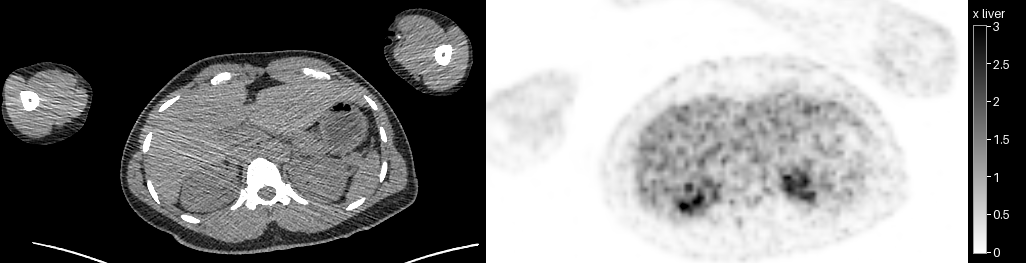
PET/CT with FDG, transverse slice; CT on the left, PET in inverted gray scale on the right.
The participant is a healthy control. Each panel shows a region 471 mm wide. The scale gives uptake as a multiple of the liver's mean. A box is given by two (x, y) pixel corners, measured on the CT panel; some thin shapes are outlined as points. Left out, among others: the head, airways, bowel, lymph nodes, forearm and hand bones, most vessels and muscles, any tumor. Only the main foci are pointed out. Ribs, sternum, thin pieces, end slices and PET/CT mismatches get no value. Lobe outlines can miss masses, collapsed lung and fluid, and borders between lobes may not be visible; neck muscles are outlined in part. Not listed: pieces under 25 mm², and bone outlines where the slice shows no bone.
Abdomen.
Structures:
- Left kidney: (292, 159)-(346, 200); mean uptake 1.5 times the liver's
- Right kidney: (181, 165)-(235, 210); mean uptake 1.6 times the liver's
- Liver: (149, 79)-(358, 204); mean uptake on this slice 1.0 times the whole liver's mean
- Pancreas: (301, 136)-(323, 154)
- Spleen: (345, 150)-(380, 201); mean uptake 0.8 times the liver's
- Stomach: (319, 101)-(367, 155); mean uptake 0.8 times the liver's
- Aorta: (267, 142)-(289, 161); mean uptake 1.0 times the liver's
- Inferior vena cava: (229, 141)-(255, 163); mean uptake 1.0 times the liver's
- Left deep back muscles: (274, 203)-(333, 230); mean uptake 0.2 times the liver's
- Right deep back muscles: (208, 208)-(267, 236); mean uptake 0.3 times the liver's
- Left humerus: (435, 45)-(451, 65); mean uptake 0.1 times the liver's
- Right humerus: (20, 91)-(39, 110); mean uptake 0.3 times the liver's
- Vertebra: (246, 159)-(288, 209); mean uptake 0.8 times the liver's
- Right ribs: (160, 96)-(179, 110) and (143, 133)-(151, 150) and (147, 180)-(159, 202) and (231, 190)-(247, 209) and (181, 214)-(199, 222)
- Left ribs: (365, 96)-(376, 109) and (380, 126)-(385, 141) and (380, 162)-(387, 181) and (284, 184)-(307, 204) and (346, 197)-(364, 209)
On PET there is increased uptake at (297, 174)-(328, 199), in or next to the left kidney (peak above 3 times the liver's mean, the top of the scale). On PET there is increased uptake at (192, 191)-(217, 212) and (200, 184)-(205, 190), in or next to the right kidney (highest among them: peak above 3 times the liver's mean, the top of the scale).